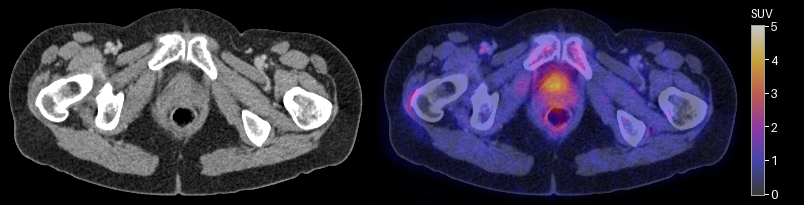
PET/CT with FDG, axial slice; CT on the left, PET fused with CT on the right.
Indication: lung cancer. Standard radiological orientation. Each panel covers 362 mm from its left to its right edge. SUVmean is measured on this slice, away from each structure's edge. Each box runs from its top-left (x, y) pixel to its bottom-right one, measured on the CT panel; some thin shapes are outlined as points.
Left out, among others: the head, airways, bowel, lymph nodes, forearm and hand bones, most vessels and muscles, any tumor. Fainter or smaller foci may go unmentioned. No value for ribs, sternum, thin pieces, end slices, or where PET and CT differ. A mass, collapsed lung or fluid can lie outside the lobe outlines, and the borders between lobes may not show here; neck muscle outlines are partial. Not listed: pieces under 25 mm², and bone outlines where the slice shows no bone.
Pelvis.
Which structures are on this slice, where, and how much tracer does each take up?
On this slice:
- Right femoral artery: (106, 42) to (111, 50)
- Left gluteus maximus: (205, 134) to (316, 174); SUVmean 0.7
- Right gluteus maximus: (54, 126) to (154, 173); SUVmean 0.7
- Left iliopsoas: (276, 69) to (295, 88); SUVmean 0.9
- Right iliopsoas: (71, 46) to (101, 67); SUVmean 0.9
- Left pubic bone: (188, 35) to (216, 79); SUVmean 1.8
- Left ischium: (242, 111) to (270, 145); SUVmean 1.0
- Right pubic bone: (148, 34) to (184, 70); SUVmean 1.7
- Right ischium: (95, 91) to (122, 130); SUVmean 1.0
- Left femur: (283, 87) to (331, 129); SUVmean 0.6
- Right femur: (36, 72) to (93, 121); SUVmean 0.5